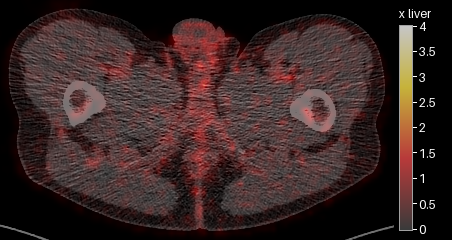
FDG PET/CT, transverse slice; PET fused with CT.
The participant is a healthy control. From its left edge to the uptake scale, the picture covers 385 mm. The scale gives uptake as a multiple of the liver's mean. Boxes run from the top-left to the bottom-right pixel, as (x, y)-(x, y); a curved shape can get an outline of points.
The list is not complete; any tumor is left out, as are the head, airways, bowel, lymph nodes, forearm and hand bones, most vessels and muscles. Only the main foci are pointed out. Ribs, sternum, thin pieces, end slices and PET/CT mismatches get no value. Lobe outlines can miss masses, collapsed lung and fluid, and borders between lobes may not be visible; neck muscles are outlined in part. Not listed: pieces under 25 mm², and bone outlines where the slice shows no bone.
Upper thighs.
Left gluteus maximus, (225, 145)-(346, 213), mean uptake 0.2 times the liver's. Right gluteus maximus, (49, 137)-(175, 212), mean uptake 0.2 times the liver's. The left inferior pubic (ischiopubic) ramus and ischium are at (234, 140)-(245, 155). Left femur (290, 89)-(335, 132): mean uptake 0.4 times the liver's. The right femur is at (63, 80)-(105, 125), mean uptake 0.3 times the liver's.